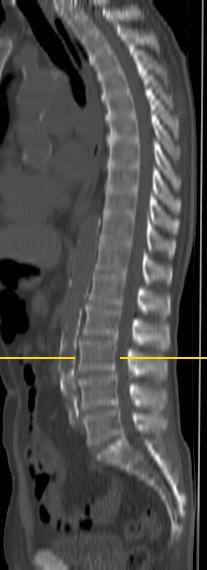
The yellow line on this side view shows where the following axial slice lies.
The line runs through the body of L3.
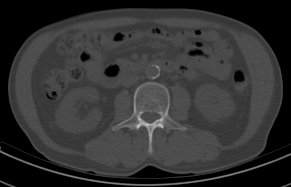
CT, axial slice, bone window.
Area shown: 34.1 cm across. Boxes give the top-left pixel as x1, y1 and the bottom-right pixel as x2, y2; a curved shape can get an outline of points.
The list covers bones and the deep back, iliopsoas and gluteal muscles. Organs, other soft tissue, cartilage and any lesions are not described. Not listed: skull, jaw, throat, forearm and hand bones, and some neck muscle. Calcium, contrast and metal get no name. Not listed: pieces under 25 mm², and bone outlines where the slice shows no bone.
On this slice:
L3 vertebra: outline 148,82 158,83 166,88 169,96 166,113 170,119 185,128 166,130 155,127 151,134 150,153 148,130 144,125 134,129 127,126 112,129 133,114 135,91
Left deep back muscles: x1=154 y1=131 x2=213 y2=163
Right deep back muscles: x1=89 y1=131 x2=146 y2=166
Left psoas: x1=171 y1=86 x2=188 y2=119
Right psoas: x1=115 y1=91 x2=129 y2=118